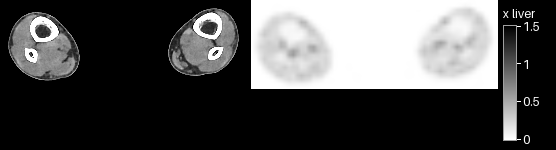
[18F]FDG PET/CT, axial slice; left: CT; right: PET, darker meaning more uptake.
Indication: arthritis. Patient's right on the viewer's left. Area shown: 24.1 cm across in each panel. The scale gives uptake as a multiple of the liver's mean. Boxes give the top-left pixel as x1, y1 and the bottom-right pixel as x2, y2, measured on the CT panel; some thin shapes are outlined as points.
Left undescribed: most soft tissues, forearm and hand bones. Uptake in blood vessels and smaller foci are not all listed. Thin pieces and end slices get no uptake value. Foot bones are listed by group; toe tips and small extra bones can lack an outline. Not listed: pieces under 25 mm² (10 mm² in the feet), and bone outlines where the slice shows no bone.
The slice passes through the lower legs.
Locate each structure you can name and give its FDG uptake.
The left fibula is at x1=208 y1=46 x2=222 y2=59. The right fibula is at x1=24 y1=48 x2=36 y2=62. Left tibia x1=194 y1=12 x2=222 y2=39: mean uptake 0.1 times the liver's. Right tibia, x1=30 y1=15 x2=58 y2=41, mean uptake 0.1 times the liver's.